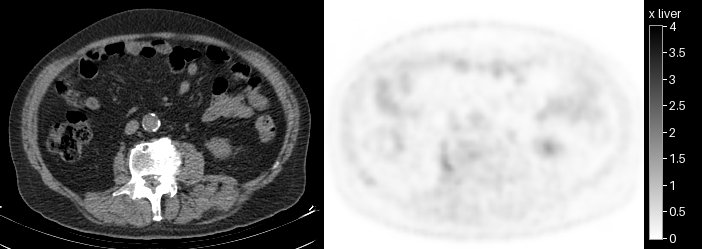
18F-FDG PET/CT, transverse slice; CT on the left, PET in inverted gray scale on the right.
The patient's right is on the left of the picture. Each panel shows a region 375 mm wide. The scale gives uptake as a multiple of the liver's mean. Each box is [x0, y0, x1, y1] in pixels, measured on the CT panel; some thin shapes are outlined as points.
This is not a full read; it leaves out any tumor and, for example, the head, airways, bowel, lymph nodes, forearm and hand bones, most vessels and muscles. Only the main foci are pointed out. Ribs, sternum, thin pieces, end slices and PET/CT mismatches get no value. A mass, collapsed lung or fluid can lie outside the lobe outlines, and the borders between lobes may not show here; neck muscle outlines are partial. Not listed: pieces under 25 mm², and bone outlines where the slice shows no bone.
Abdominal level.
| Structure | Location | Uptake |
|---|---|---|
| left kidney | [207, 137, 231, 158] | mean uptake 1.0 times the liver's |
| aorta | [141, 114, 160, 131] | mean uptake 0.6 times the liver's |
| inferior vena cava | [125, 120, 138, 133] | - |
| left deep back muscles | [163, 184, 234, 222] | mean uptake 0.3 times the liver's |
| right deep back muscles | [87, 197, 151, 224] | mean uptake 0.5 times the liver's |
| left psoas | [179, 143, 202, 177] | mean uptake 0.3 times the liver's |
| right psoas | [114, 152, 126, 182] | - |
| vertebrae (parts of two levels) | [113, 141, 176, 198] and outline 161,184 165,185 167,191 160,196 160,219 156,220 153,219 151,201 145,196 138,197 138,193 140,187 144,187 154,194 | mean uptake 0.6 times the liver's |